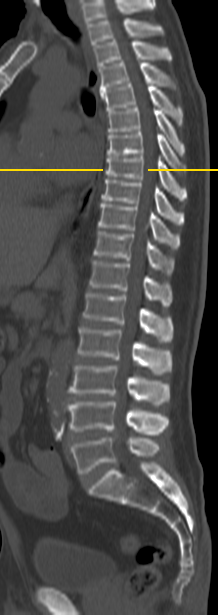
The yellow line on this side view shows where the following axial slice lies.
Level: T8.
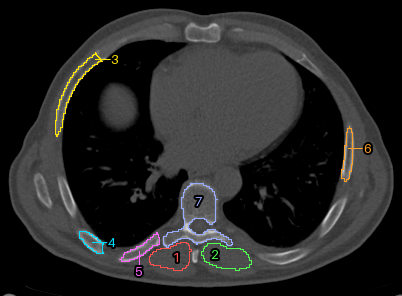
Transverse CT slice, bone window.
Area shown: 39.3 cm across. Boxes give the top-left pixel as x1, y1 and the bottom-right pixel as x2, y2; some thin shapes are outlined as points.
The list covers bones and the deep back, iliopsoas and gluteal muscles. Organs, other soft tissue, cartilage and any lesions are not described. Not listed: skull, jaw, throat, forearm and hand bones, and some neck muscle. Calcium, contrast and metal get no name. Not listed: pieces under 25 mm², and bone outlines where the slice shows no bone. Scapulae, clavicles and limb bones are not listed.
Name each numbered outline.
1: right deep back muscles
2: left deep back muscles
3: right 5th rib
4: right 7th rib
5: right 8th rib
6: left 6th rib
7: T8 vertebra
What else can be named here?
Part of T7: x1=192 y1=249 x2=197 y2=262
Left 5th rib: x1=298 y1=56 x2=323 y2=78
Left 7th rib: x1=320 y1=199 x2=345 y2=236
Left 8th rib: x1=258 y1=249 x2=306 y2=264
Right 6th rib: x1=58 y1=179 x2=75 y2=218
Sternum: x1=184 y1=23 x2=220 y2=42